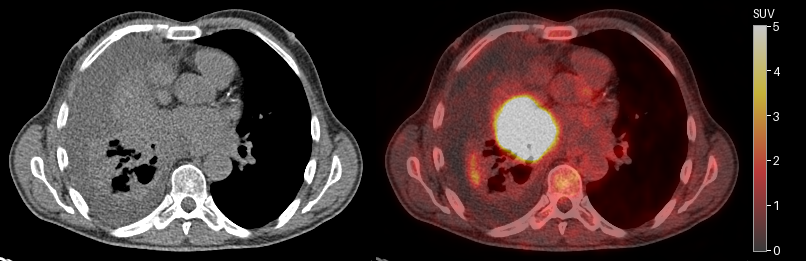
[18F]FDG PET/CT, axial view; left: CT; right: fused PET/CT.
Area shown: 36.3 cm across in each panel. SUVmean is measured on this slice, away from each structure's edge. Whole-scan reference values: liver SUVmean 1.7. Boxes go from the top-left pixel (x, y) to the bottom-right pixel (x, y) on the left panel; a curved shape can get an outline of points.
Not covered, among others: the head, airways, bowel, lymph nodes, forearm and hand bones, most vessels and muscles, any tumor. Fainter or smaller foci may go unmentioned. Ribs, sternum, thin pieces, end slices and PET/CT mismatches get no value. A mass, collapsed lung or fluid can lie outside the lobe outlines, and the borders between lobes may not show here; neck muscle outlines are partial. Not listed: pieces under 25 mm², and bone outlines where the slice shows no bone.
Chest.
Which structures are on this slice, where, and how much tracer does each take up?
[{"structure": "left lower lobe", "location": "(211, 138) to (310, 228)", "uptake": "SUVmean 0.4, well below the liver"}, {"structure": "left upper lobe", "location": "(197, 30) to (311, 143)", "uptake": "SUVmean 0.3, well below the liver"}, {"structure": "left atrium", "location": "(169, 109) to (219, 143)", "uptake": "SUVmean 1.2, below the liver"}, {"structure": "right atrium", "location": "(157, 69) to (170, 85)"}, {"structure": "aorta", "location": "(203, 152) to (231, 180) and (192, 73) to (207, 103)", "uptake": "SUVmean 1.4, below the liver"}, {"structure": "junction of the right ventricular outflow tract and the main pulmonary artery", "location": "(195, 49) to (234, 88)", "uptake": "SUVmean 1.1, below the liver"}, {"structure": "left deep back muscles", "location": "(191, 221) to (225, 242)", "uptake": "SUVmean 1.0"}, {"structure": "right deep back muscles", "location": "(149, 221) to (182, 240)", "uptake": "SUVmean 0.8"}, {"structure": "left scapula", "location": "outline (335, 157) (341, 167) (339, 178) (325, 189) (308, 210) (303, 212) (303, 208) (320, 194) (326, 184)"}, {"structure": "right scapula", "location": "outline (34, 157) (42, 160) (47, 182) (55, 190) (60, 201) (73, 209) (72, 213) (60, 205) (48, 186) (33, 174) (31, 160)"}, {"structure": "sternum", "location": "(167, 26) to (199, 39)"}, {"structure": "vertebrae (parts of two levels)", "location": "(155, 166) to (219, 229) and (183, 221) to (190, 232)", "uptake": "SUVmean 2.0"}, {"structure": "right ribs", "location": "(80, 34) to (117, 69) and (57, 104) to (67, 128) and (58, 149) to (67, 169) and (71, 189) to (89, 219) and outline (168, 195) (170, 204) (160, 212) (150, 228) (130, 236) (118, 236) (111, 232) (146, 218)"}, {"structure": "left ribs", "location": "(260, 35) to (299, 75) and (311, 118) to (319, 140) and (305, 161) to (314, 183) and outline (209, 196) (216, 208) (227, 219) (249, 232) (249, 235) (240, 236) (225, 229) (206, 204) and (275, 201) to (297, 228)"}]
Increased uptake in the chest, right of the midline, next to the left atrium covers (117, 95) to (181, 162) (peak above SUV 5, the top of the scale). A focus of increased uptake lies in the chest, right of the midline, at (96, 171) to (102, 181); peak SUV 2.9 in this picture.